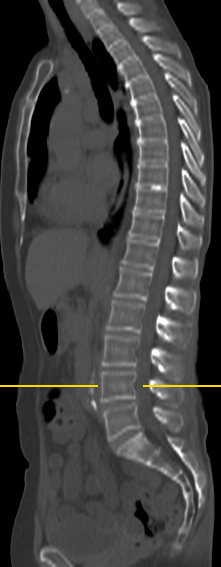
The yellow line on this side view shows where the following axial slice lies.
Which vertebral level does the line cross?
The line runs through the body of L4.
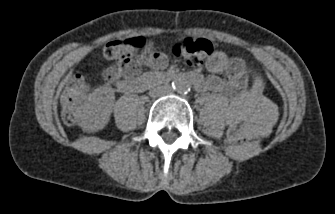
CT, axial slice, soft-tissue window.
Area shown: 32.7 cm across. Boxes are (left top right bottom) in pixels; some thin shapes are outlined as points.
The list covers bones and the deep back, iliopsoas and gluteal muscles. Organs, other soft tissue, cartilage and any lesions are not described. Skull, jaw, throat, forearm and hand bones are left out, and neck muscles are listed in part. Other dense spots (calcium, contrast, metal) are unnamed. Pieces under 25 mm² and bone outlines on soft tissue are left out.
The L4 vertebra is at outline 167,95 175,95 189,104 192,129 204,143 193,146 188,142 186,148 179,146 172,152 164,171 162,150 157,145 150,145 147,137 135,138 145,133 153,103. Left paraspinal muscles at (173 150 227 191). The right paraspinal muscles are at (101 146 161 190). Left psoas muscle at (199 95 224 136). Right psoas muscle: (115 94 146 129).